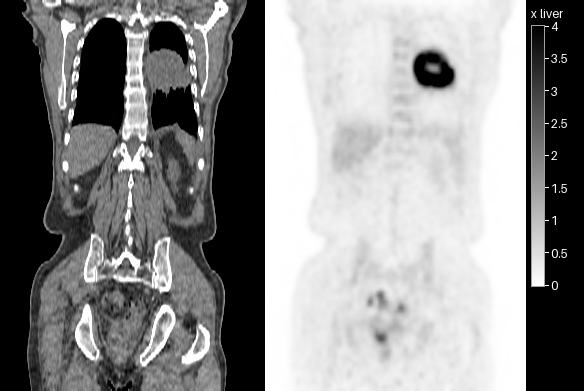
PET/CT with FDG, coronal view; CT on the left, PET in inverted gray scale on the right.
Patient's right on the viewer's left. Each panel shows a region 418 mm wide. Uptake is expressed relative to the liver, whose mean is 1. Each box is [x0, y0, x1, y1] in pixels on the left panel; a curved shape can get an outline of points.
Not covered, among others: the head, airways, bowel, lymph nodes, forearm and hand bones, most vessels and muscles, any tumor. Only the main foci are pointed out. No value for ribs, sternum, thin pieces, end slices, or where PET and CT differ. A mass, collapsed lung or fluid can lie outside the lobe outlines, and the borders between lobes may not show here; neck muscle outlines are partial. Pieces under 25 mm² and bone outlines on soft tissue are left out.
The plane lies in the back part of the trunk.
Left kidney: [167, 160, 179, 184]. The liver is at [67, 125, 116, 177], here 1.0 times the whole liver's mean. Left lower lobe [151, 88, 196, 134]: mean uptake 0.4 times the liver's. The right lower lobe is at [73, 47, 125, 130], mean uptake 0.3 times the liver's. The left upper lobe is at [150, 22, 187, 65], mean uptake 0.3 times the liver's. Right upper lobe [81, 19, 125, 62]: mean uptake 0.2 times the liver's. The spleen is at [177, 135, 194, 165]. Left deep back muscles, [133, 169, 165, 255] and [142, 0, 158, 15], mean uptake 0.3 times the liver's. The right deep back muscles are at [94, 172, 127, 255] and [117, 0, 135, 15], mean uptake 0.3 times the liver's. The left gluteus maximus is at [200, 307, 212, 324]. Right gluteus maximus [38, 263, 64, 381]: mean uptake 0.3 times the liver's. The left gluteus medius is at [170, 244, 212, 318], mean uptake 0.3 times the liver's. Right gluteus medius [64, 241, 88, 293]: mean uptake 0.4 times the liver's. Left hip bone [139, 303, 174, 365]: mean uptake 0.6 times the liver's. Left ilium, [153, 238, 171, 290], mean uptake 0.7 times the liver's. Right hip bone [76, 303, 98, 359]: mean uptake 0.7 times the liver's. Right ilium [84, 235, 102, 281]: mean uptake 0.8 times the liver's. The sacrum is at [96, 250, 154, 287], mean uptake 0.7 times the liver's. Left femur, [183, 325, 209, 365], mean uptake 0.2 times the liver's. Left scapula outline 218,0 222,0 222,2 223,3 225,3 225,5 226,6 226,12 225,13 225,15 221,15 220,16 220,18 218,18 217,19 217,21 215,22 215,24 213,24 212,25 212,27 210,27 209,28 209,30 207,31 207,33 206,34 206,46 207,47 207,74 206,75 206,83 205,84 205,87 204,88 204,93 202,94 202,96 201,91 203,87 203,84 205,83 205,78 206,77 206,63 207,62 207,56 206,55 206,50 205,49 205,41 203,37 203,34 201,33 201,31 200,30 198,30 198,28 197,27 195,27 195,25 206,25 207,24 207,22 209,21 210,16 212,16 213,15 215,6 216,5 216,3 218,2: mean uptake 0.3 times the liver's. Right scapula outline 62,19 66,19 67,22 72,22 75,25 73,30 67,34 64,47 65,108 60,108 59,105 64,49 and [43, 0, 59, 8]: mean uptake 0.5 times the liver's. The vertebrae (parts of 16 levels) are at [137, 3, 140, 8] and [133, 9, 140, 18] and [122, 16, 134, 24] and [141, 16, 153, 27] and [127, 34, 143, 52] and [127, 50, 142, 65] and [126, 66, 141, 77] and [126, 78, 143, 90] and [126, 91, 145, 105] and [125, 106, 146, 124] and [122, 125, 146, 140] and [121, 144, 143, 168] and [118, 160, 122, 171] and [140, 163, 143, 171] and [128, 175, 132, 187] and [128, 191, 131, 205] and [125, 210, 129, 221] and [125, 225, 129, 234] and [128, 238, 131, 243], mean uptake 0.9 times the liver's. The right ribs are at [109, 13, 119, 21] and [84, 22, 94, 33] and [125, 28, 127, 37] and [78, 38, 83, 49] and [73, 56, 79, 68] and [72, 72, 77, 83] and [71, 91, 76, 99] and [69, 109, 72, 121] and [65, 135, 68, 143] and [114, 147, 119, 155] and [63, 163, 66, 171] and [74, 185, 77, 190]. The left ribs are at [155, 16, 185, 27] and [145, 31, 147, 37] and [185, 34, 192, 43] and [189, 50, 194, 62] and [191, 66, 195, 77] and [191, 84, 196, 96] and [194, 103, 198, 115] and [199, 128, 202, 140] and [146, 147, 151, 155] and [199, 160, 203, 168].
Increased uptake in the chest, left of the midline, next to the left upper lobe and the left lower lobe covers [147, 50, 190, 90] (peak above 4 times the liver's mean, the top of the scale).
Further areas of uptake in the abdomen or pelvis: [111, 335, 119, 340], [114, 294, 116, 299] and [135, 307, 137, 309]; brightest of these: peak uptake 2.7 times the liver's mean.